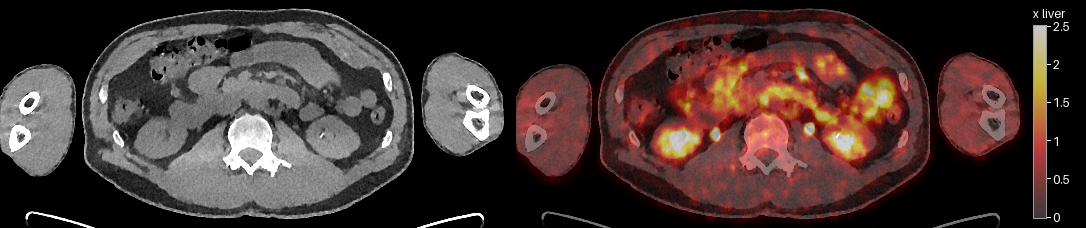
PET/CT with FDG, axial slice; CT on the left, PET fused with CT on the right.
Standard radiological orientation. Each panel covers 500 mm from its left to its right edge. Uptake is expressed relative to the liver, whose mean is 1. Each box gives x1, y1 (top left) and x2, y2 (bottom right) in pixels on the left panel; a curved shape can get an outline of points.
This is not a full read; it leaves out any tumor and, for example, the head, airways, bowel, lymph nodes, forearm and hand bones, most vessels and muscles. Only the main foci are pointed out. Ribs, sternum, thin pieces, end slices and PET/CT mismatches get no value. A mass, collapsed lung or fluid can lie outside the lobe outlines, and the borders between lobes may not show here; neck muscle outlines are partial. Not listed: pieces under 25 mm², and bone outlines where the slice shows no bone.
The slice passes through the abdomen.
Left kidney x1=307 y1=117 x2=358 y2=157: mean uptake 1.9 times the liver's. Right kidney x1=135 y1=120 x2=185 y2=157: mean uptake 1.9 times the liver's. The aorta is at x1=249 y1=94 x2=268 y2=108, mean uptake 0.9 times the liver's. Inferior vena cava, x1=218 y1=97 x2=238 y2=114, mean uptake 1.1 times the liver's. Left deep back muscles x1=255 y1=165 x2=342 y2=206: mean uptake 0.3 times the liver's. The right deep back muscles are at x1=166 y1=168 x2=247 y2=204, mean uptake 0.3 times the liver's. The left psoas is at x1=275 y1=122 x2=303 y2=155, mean uptake 0.3 times the liver's. Right psoas, x1=197 y1=125 x2=223 y2=157, mean uptake 0.3 times the liver's. Vertebra x1=227 y1=113 x2=280 y2=177: mean uptake 0.9 times the liver's. Right ribs: x1=100 y1=90 x2=105 y2=101 and x1=114 y1=131 x2=123 y2=146. The left ribs are at x1=383 y1=73 x2=391 y2=90 and x1=381 y1=131 x2=391 y2=147.
On PET there is increased uptake at x1=302 y1=113 x2=311 y2=118 and x1=316 y1=133 x2=338 y2=151, in or next to the left kidney (highest among them: peak above 2.5 times the liver's mean, the top of the scale). On PET there is increased uptake at x1=146 y1=130 x2=181 y2=154, in or next to the right kidney (peak above 2.5 times the liver's mean, the top of the scale).
Further areas of uptake in the abdomen or pelvis: x1=359 y1=81 x2=371 y2=105, x1=289 y1=123 x2=298 y2=133, x1=195 y1=128 x2=203 y2=139 and x1=351 y1=110 x2=357 y2=116; highest among them: peak above 2.5 times the liver's mean, the top of the scale.